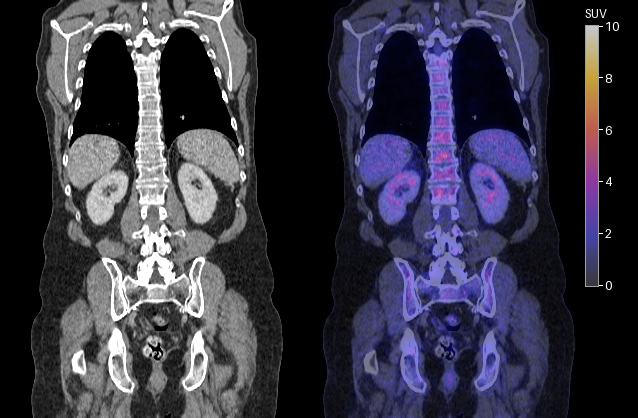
[18F]FDG PET/CT, coronal reformat; left: CT; right: fused PET/CT.
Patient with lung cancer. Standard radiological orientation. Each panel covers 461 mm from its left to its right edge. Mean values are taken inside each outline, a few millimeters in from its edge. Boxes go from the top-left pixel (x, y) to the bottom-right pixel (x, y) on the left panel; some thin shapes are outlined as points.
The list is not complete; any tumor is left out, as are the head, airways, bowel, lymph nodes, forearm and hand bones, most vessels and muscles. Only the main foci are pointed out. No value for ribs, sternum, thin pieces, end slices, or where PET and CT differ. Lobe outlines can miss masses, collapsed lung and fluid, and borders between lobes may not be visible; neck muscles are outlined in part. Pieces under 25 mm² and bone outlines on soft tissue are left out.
The plane lies in the back part of the trunk.
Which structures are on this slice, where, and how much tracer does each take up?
[{"structure": "left kidney", "location": "(178, 163) to (216, 222)", "uptake": "SUVmean 2.4"}, {"structure": "right kidney", "location": "(85, 171) to (127, 224)", "uptake": "SUVmean 2.4"}, {"structure": "liver", "location": "(68, 135) to (119, 186)", "uptake": "SUVmean 2.1"}, {"structure": "left lower lobe", "location": "(160, 30) to (237, 145)", "uptake": "SUVmean 0.4"}, {"structure": "right lower lobe", "location": "(71, 54) to (138, 155)", "uptake": "SUVmean 0.3"}, {"structure": "right upper lobe", "location": "(85, 32) to (126, 74)", "uptake": "SUVmean 0.4"}, {"structure": "spleen", "location": "(177, 129) to (239, 185)", "uptake": "SUVmean 2.0"}, {"structure": "left deep back muscles", "location": "(148, 2) to (168, 33) and (171, 251) to (185, 260)", "uptake": "SUVmean 1.0"}, {"structure": "right deep back muscles", "location": "(120, 7) to (141, 35)", "uptake": "SUVmean 1.1"}, {"structure": "left gluteus maximus", "location": "(221, 291) to (253, 417)", "uptake": "SUVmean 0.8"}, {"structure": "right gluteus maximus", "location": "(61, 300) to (88, 353) and (80, 396) to (88, 411)", "uptake": "SUVmean 0.8"}, {"structure": "left gluteus medius", "location": "(202, 262) to (225, 327)", "uptake": "SUVmean 1.2"}, {"structure": "right gluteus medius", "location": "(85, 261) to (109, 316)", "uptake": "SUVmean 0.9"}, {"structure": "left psoas", "location": "(167, 184) to (184, 224)", "uptake": "SUVmean 1.1"}, {"structure": "right psoas", "location": "(121, 187) to (138, 233)", "uptake": "SUVmean 0.9"}, {"structure": "left hip bone", "location": "(182, 332) to (206, 391)", "uptake": "SUVmean 1.8"}, {"structure": "left ilium", "location": "(187, 257) to (203, 316)", "uptake": "SUVmean 2.1"}, {"structure": "right hip bone", "location": "(108, 328) to (133, 393)", "uptake": "SUVmean 1.8"}, {"structure": "right ilium", "location": "(101, 257) to (126, 320)", "uptake": "SUVmean 2.3"}, {"structure": "sacrum", "location": "(121, 274) to (190, 312)", "uptake": "SUVmean 1.8"}, {"structure": "right femur", "location": "(72, 351) to (85, 374)"}, {"structure": "left scapula", "location": "outline (225, 0) (231, 0) (231, 5) (227, 12) (224, 13) (219, 25) (230, 62) (230, 89) (228, 89) (227, 85) (228, 56) (217, 22) (197, 14) (188, 14) (187, 16) (184, 14) (184, 11) (195, 11) (203, 15) (217, 17) (223, 8)", "uptake": "SUVmean 0.9"}, {"structure": "right scapula", "location": "outline (51, 21) (55, 21) (58, 24) (63, 34) (70, 34) (80, 30) (87, 22) (91, 24) (88, 23) (88, 27) (87, 25) (77, 33) (73, 33) (67, 41) (66, 81) (67, 89) (71, 94) (70, 100) (67, 98) (65, 89) (66, 39) (52, 27)"}, {"structure": "vertebrae (parts of 17 levels)", "location": "(142, 4) to (145, 10) and (143, 17) to (145, 23) and (160, 22) to (164, 29) and (125, 24) to (130, 31) and (136, 28) to (153, 38) and (148, 37) to (159, 46) and (134, 39) to (141, 46) and (134, 52) to (156, 70) and (136, 69) to (157, 85) and (137, 84) to (158, 98) and (139, 97) to (159, 111) and (139, 114) to (159, 126) and (135, 129) to (162, 145) and (135, 146) to (164, 162) and (135, 165) to (168, 183) and (136, 186) to (166, 203) and (141, 206) to (145, 218) and (159, 206) to (166, 218) and (132, 223) to (170, 254) and (175, 231) to (183, 235) and (140, 244) to (145, 254) and (167, 244) to (170, 252) and (142, 251) to (168, 271) and (136, 262) to (152, 276) and (158, 262) to (172, 276)", "uptake": "SUVmean 3.0"}, {"structure": "right ribs", "location": "(94, 24) to (121, 33) and (126, 39) to (131, 44) and (84, 43) to (91, 51) and (131, 51) to (136, 59) and (78, 60) to (84, 70) and (76, 79) to (82, 89) and (75, 99) to (79, 110) and (68, 126) to (72, 138) and (63, 156) to (66, 166) and (65, 186) to (69, 194) and (75, 210) to (79, 218)"}, {"structure": "left ribs", "location": "(170, 21) to (197, 27) and (200, 36) to (208, 42) and (160, 37) to (167, 42) and (155, 49) to (159, 59) and (207, 49) to (214, 59) and (214, 67) to (220, 78) and (222, 90) to (227, 102) and (230, 118) to (236, 128) and (239, 146) to (242, 155) and (240, 172) to (244, 181) and (235, 199) to (238, 205)"}]
On PET there is increased uptake at (196, 195) to (199, 198), in or next to the left kidney (peak SUV 4.3 in this picture).